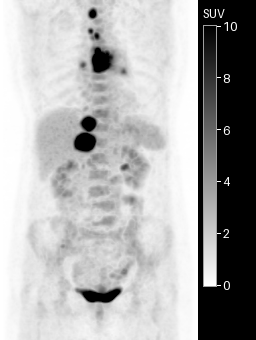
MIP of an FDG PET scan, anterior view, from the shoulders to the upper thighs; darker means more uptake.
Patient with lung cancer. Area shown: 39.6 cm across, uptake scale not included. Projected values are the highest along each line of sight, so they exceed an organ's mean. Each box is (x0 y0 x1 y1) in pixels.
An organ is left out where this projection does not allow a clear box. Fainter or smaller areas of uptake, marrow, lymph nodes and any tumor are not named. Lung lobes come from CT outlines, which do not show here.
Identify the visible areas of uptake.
Visible uptake, head to foot:
- Liver: (31 106 144 180); around SUV 2.5 as projected
- Spleen: (126 115 166 153); around SUV 2.5 as projected
- Left kidney: (114 140 151 193); SUV up to 7.2 here
- Right kidney: (44 150 82 207); SUV up to 6.1 here
- Bladder: (74 284 123 304); peak above the display maximum of SUV 10
An area of increased uptake lies in the chest, near the midline, covering (87 26 126 76); peak above the display maximum of SUV 10. Focal uptake in the lower neck or upper chest, near the midline, at (86 6 98 19): peak above the display maximum of SUV 10. A focus of increased uptake lies in the chest, right of the midline, at (78 59 87 69); SUV up to 6.9 here.
Further areas of uptake project over the abdomen or pelvis at (72 115 97 153), (127 195 134 204) and (119 267 127 276); highest among them: peak above the display maximum of SUV 10.